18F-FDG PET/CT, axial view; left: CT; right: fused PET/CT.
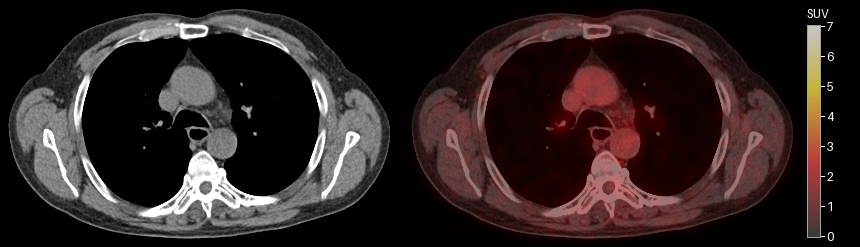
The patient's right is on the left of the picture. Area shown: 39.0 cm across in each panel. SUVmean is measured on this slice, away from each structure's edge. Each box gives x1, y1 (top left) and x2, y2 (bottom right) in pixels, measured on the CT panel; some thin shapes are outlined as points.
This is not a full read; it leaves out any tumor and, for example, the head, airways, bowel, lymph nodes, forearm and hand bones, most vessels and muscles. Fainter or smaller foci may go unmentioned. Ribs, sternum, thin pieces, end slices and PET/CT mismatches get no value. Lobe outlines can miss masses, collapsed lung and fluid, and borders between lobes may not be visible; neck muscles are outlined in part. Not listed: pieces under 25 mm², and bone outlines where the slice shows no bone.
Chest.
| Structure | Location | Uptake |
|---|---|---|
| left lower lobe | x1=225 y1=150 x2=301 y2=195 | SUVmean about 0.5 |
| right lower lobe | outline 189,150 191,155 181,177 180,187 166,200 149,204 167,184 | - |
| left upper lobe | x1=190 y1=34 x2=318 y2=169 | SUVmean about 0.4 |
| right upper lobe | x1=82 y1=39 x2=188 y2=204 | SUVmean about 0.4 |
| aorta | x1=172 y1=67 x2=215 y2=106 and x1=207 y1=128 x2=237 y2=158 | SUVmean about 1.7 |
| left deep back muscles | x1=213 y1=202 x2=246 y2=220 | SUVmean about 1.1 |
| right deep back muscles | x1=172 y1=204 x2=203 y2=224 | SUVmean about 0.9 |
| left scapula | outline 350,131 359,137 343,156 333,185 322,196 333,178 346,134 | - |
| right scapula | outline 46,129 53,134 66,176 77,194 64,179 56,154 43,142 43,133 | - |
| sternum | x1=179 y1=24 x2=207 y2=38 | - |
| vertebrae (parts of two levels) | x1=189 y1=151 x2=220 y2=176 and outline 201,177 215,177 217,186 231,194 238,206 229,206 217,197 209,201 195,198 183,212 175,212 192,189 193,179 and x1=202 y1=202 x2=211 y2=215 | SUVmean about 1.3 |
| right ribs | x1=118 y1=36 x2=135 y2=46 and x1=75 y1=77 x2=87 y2=129 and outline 84,159 94,168 107,192 115,201 108,200 95,186 85,170 and outline 185,176 189,178 190,186 171,211 157,215 142,215 144,211 171,199 180,190 | - |
| left ribs | x1=250 y1=33 x2=288 y2=52 and x1=313 y1=81 x2=326 y2=115 and x1=309 y1=131 x2=325 y2=173 and outline 223,171 227,181 239,191 274,200 248,205 241,203 222,186 220,175 | - |